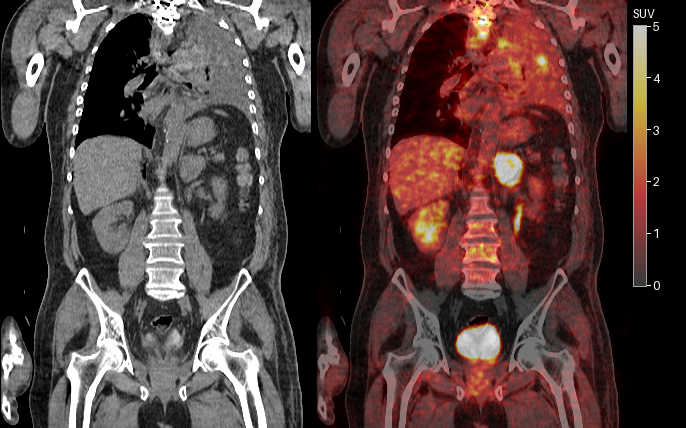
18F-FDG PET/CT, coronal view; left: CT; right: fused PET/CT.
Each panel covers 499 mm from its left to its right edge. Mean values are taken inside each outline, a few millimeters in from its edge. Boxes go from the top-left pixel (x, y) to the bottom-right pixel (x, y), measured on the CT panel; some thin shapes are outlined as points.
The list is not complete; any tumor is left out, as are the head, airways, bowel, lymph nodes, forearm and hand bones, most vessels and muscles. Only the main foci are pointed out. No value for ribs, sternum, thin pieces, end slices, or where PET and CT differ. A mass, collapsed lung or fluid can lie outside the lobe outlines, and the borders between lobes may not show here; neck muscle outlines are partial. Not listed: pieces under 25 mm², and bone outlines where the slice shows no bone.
The plane lies in the back part of the trunk.
Right adrenal gland at (136, 180) to (139, 189). Left kidney: (209, 178) to (225, 217). Right kidney (93, 201) to (132, 252): SUVmean 2.9. The liver is at (73, 137) to (140, 215), SUVmean 2.0. The right lower lobe is at (75, 73) to (153, 147), SUVmean 0.4. Right upper lobe (91, 15) to (150, 78): SUVmean 0.5. Pancreas: (212, 154) to (223, 162). The spleen is at (216, 111) to (225, 115). Stomach, (185, 116) to (215, 147), SUVmean 1.5. Left atrium: (149, 98) to (165, 110). Aorta (156, 103) to (184, 175) and (172, 51) to (193, 70): SUVmean 1.2. Left iliac vein (179, 295) to (191, 311): SUVmean 0.0. The portal and splenic vein is at (210, 148) to (213, 155). The pulmonary artery is at (188, 71) to (199, 80) and (134, 81) to (139, 83). Left gluteus medius (242, 285) to (271, 341): SUVmean 0.6. Right gluteus medius (53, 283) to (83, 359): SUVmean 0.5. The left gluteus minimus is at (228, 300) to (243, 346), SUVmean 0.2. Right gluteus minimus (77, 298) to (99, 350): SUVmean 0.2. Left iliopsoas, outline (185, 214) (189, 214) (196, 239) (207, 257) (209, 265) (208, 296) (211, 297) (218, 289) (224, 287) (232, 278) (235, 278) (234, 290) (208, 318) (200, 312) (200, 302) (186, 275) (185, 252) (183, 251) (183, 244) (185, 243) (183, 216), SUVmean 0.6. Right iliopsoas, outline (140, 214) (143, 214) (146, 220) (146, 232) (143, 237) (145, 258) (142, 277) (130, 291) (121, 308) (121, 312) (116, 312) (110, 309) (98, 296) (96, 287) (102, 293) (107, 291) (117, 291) (119, 293) (122, 290) (118, 271) (119, 259) (129, 241) (136, 218), SUVmean 0.8. The left ilium and acetabulum are at outline (241, 268) (247, 270) (251, 279) (235, 298) (229, 312) (224, 329) (228, 344) (212, 344) (201, 357) (207, 366) (206, 369) (198, 367) (194, 371) (194, 357) (196, 356) (202, 329) (211, 315) (232, 294), SUVmean 0.1. Left inferior pubic (ischiopubic) ramus at (179, 385) to (186, 399). The right ilium and acetabulum are at outline (81, 268) (85, 268) (90, 284) (97, 296) (120, 317) (122, 337) (125, 342) (131, 373) (126, 367) (119, 369) (122, 360) (114, 348) (97, 344) (97, 338) (101, 331) (99, 313) (93, 300) (76, 281) (77, 274), SUVmean 0.1. Right inferior pubic (ischiopubic) ramus at (140, 387) to (146, 399). Sacrum, (147, 289) to (181, 299), SUVmean 0.0. The left femur is at (202, 342) to (265, 427), SUVmean 0.4. Right femur (66, 344) to (121, 427): SUVmean 0.4. Left humerus, (288, 43) to (303, 74), SUVmean 0.5. Right humerus (26, 53) to (42, 85): SUVmean 0.5. The left scapula is at outline (214, 0) (224, 0) (244, 8) (248, 8) (253, 0) (261, 0) (257, 14) (259, 17) (267, 17) (268, 23) (258, 29) (250, 12) (234, 5) (216, 3), SUVmean 1.1. Right scapula outline (73, 0) (79, 0) (84, 9) (107, 7) (97, 12) (86, 12) (79, 21) (75, 33) (73, 33) (66, 27) (66, 21) (73, 21) (76, 18): SUVmean 0.8. Vertebrae (parts of 8 levels), (140, 0) to (151, 3) and (154, 0) to (163, 8) and outline (172, 0) (191, 1) (189, 3) (180, 3) (179, 5) (177, 5) (174, 9) (174, 14) (173, 11) (168, 8) and (152, 8) to (174, 31) and (165, 32) to (170, 33) and (157, 188) to (167, 190) and (152, 197) to (174, 213) and (147, 218) to (181, 237) and (144, 244) to (183, 262) and (146, 268) to (183, 288), SUVmean 1.9 away from the focus. Right ribs: (134, 2) to (140, 8) and (106, 23) to (114, 31) and (92, 47) to (96, 53) and (85, 68) to (90, 74) and (82, 83) to (86, 91) and (77, 98) to (81, 104) and (76, 109) to (81, 115) and (72, 126) to (76, 134) and (69, 148) to (73, 159) and (68, 173) to (70, 179) and (68, 206) to (71, 213). The left ribs are at (191, 0) to (201, 8) and (220, 21) to (227, 29) and (235, 39) to (240, 46) and (243, 60) to (248, 67) and (246, 77) to (250, 83) and (249, 92) to (253, 98) and (249, 105) to (255, 114) and (252, 124) to (257, 134) and (256, 148) to (259, 159) and (260, 176) to (262, 183) and (259, 205) to (260, 213).
Increased uptake in or close to the right kidney lies at (100, 223) to (118, 241) and (105, 210) to (107, 213); highest among them: peak above SUV 5, the top of the scale.
A focus of increased uptake lies in the spine, at (161, 17) to (171, 25); peak above SUV 5, the top of the scale. A focus of increased uptake lies in the chest, left of the midline, at (219, 54) to (232, 72); peak above SUV 5, the top of the scale. Focal uptake in the chest, near the midline, next to the spine, at (153, 26) to (173, 40): peak above SUV 5, the top of the scale. There is a focus of increased uptake in the chest, left of the midline (peak SUV 4.2 in this picture), at (181, 38) to (199, 48). There is a focus of increased uptake in the lower neck, near the midline, next to the spine (peak SUV 3.5 in this picture), at (164, 2) to (169, 8). Focal uptake in the chest, left of the midline, next to the pulmonary artery and the aorta, at (196, 62) to (203, 74): peak SUV 3.3 in this picture. At the edge of a vertebra, degenerative change or muscle can take up FDG; infection, inflammation or a tumor can look the same.
There is also increased uptake at (140, 325) to (183, 358), (177, 154) to (205, 183) and (198, 206) to (204, 230) (highest among them: peak above SUV 5, the top of the scale).